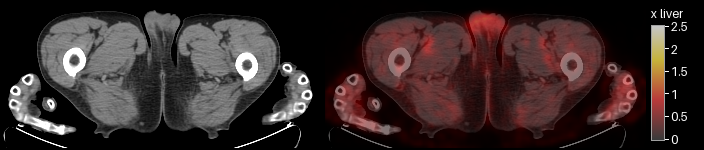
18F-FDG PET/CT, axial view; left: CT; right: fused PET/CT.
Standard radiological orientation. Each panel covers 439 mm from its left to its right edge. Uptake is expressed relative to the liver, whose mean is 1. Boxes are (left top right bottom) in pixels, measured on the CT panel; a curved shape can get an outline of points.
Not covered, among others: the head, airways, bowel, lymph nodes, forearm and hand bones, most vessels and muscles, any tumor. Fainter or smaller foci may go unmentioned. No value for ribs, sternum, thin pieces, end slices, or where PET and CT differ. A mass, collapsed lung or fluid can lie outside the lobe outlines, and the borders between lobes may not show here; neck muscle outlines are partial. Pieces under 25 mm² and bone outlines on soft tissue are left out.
Level of the upper thighs, below the pelvic bones.
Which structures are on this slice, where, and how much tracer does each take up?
The left gluteus maximus is at (192 84 239 122), mean uptake 0.3 times the liver's. The right gluteus maximus is at (82 82 134 122), mean uptake 0.3 times the liver's. Left femur, (235 52 257 80), mean uptake 0.3 times the liver's. Right femur (63 47 85 76): mean uptake 0.3 times the liver's.